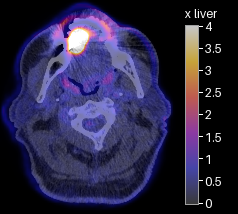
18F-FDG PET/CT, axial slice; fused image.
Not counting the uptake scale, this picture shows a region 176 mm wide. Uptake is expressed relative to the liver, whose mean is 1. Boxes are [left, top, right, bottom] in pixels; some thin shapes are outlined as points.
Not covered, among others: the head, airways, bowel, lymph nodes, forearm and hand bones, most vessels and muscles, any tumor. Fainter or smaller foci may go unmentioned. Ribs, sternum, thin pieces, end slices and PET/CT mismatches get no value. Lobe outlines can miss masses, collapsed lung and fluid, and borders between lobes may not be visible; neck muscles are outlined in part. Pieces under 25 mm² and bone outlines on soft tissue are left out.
Level of the upper cervical spine.
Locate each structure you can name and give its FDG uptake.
| Structure | Location | Uptake |
|---|---|---|
| cervical vertebra | [69, 98, 113, 148] | mean uptake 0.6 times the liver's |
Focal uptake at the level of the upper neck, over 4 cm in front of the spine, at [64, 26, 95, 56]: peak over 4 x liver, where the scale ends. Increased uptake at the level of the upper neck, over 4 cm in front of the spine, near the midline covers [54, 15, 114, 39] (peak uptake 2.4 times the liver's mean). There is a focus of increased uptake at the level of the upper neck, right of the midline, in front of the spine (peak uptake 1.6 times the liver's mean), at [63, 80, 69, 86]. Focal uptake at the level of the upper neck, left of the midline, in front of the spine, at [104, 76, 110, 81]: peak uptake 1.5 times the liver's mean.